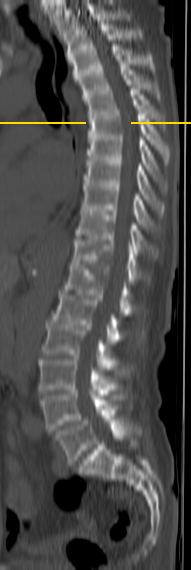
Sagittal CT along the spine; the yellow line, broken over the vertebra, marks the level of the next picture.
The slice is at T6.
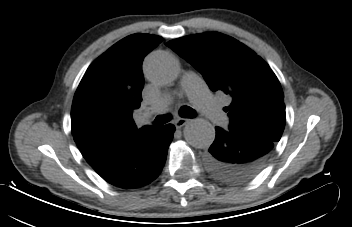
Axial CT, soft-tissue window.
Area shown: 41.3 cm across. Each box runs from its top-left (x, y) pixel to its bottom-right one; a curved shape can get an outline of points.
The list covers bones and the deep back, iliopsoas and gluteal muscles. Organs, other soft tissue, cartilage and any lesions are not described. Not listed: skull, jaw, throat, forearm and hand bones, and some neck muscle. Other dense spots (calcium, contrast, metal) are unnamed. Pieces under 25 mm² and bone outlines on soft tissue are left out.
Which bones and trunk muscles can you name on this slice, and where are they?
Anatomy:
- Part of T5: (181, 198) to (186, 205)
- T6 vertebra: (169, 144) to (195, 173) and (165, 180) to (201, 193)
- Left 3rd rib: (269, 61) to (284, 83)
- Left 4th rib: (286, 107) to (293, 126)
- Left 5th rib: (276, 137) to (286, 154)
- Left 6th rib: (248, 167) to (271, 189)
- Right 3rd rib: (73, 63) to (88, 89)
- Right 4th rib: (64, 115) to (70, 133)
- Right 5th rib: (70, 146) to (81, 162)
- Right 6th rib: (87, 171) to (115, 194)
- Sternum: (159, 25) to (184, 37)
- Left scapula: outline (312, 115) (318, 117) (317, 122) (308, 132) (304, 142) (296, 154) (279, 174) (273, 184) (269, 186) (271, 179) (284, 166) (290, 155) (304, 140) (307, 132) (307, 122) (309, 117)
- Right scapula: outline (43, 145) (50, 146) (64, 167) (72, 170) (87, 185) (98, 189) (102, 196) (78, 182) (53, 158) (43, 153) (39, 149)
- Left deep back muscles: (187, 188) to (213, 202)
- Right deep back muscles: (150, 188) to (178, 204)